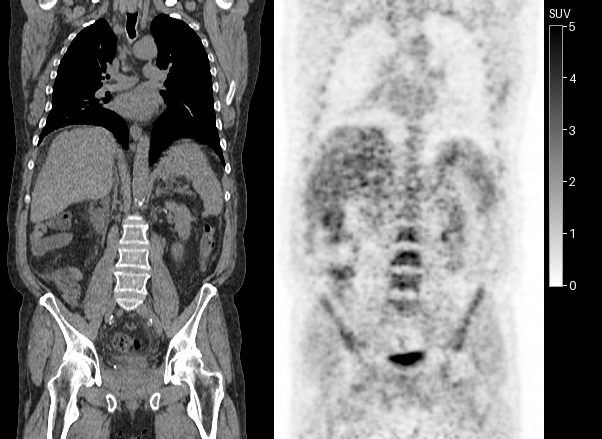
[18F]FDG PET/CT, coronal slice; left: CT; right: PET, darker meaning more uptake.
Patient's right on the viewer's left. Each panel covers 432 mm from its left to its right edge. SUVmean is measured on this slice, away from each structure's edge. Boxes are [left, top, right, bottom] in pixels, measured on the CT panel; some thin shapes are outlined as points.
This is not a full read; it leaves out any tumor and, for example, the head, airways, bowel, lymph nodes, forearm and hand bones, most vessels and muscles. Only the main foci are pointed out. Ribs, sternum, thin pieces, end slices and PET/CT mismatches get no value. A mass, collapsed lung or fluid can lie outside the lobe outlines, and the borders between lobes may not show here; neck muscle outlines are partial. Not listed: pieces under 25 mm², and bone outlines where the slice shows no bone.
The plane lies in the middle of the trunk.
| Structure | Location | Uptake |
|---|---|---|
| left adrenal gland | [156, 186, 165, 196] | - |
| right adrenal gland | [113, 165, 118, 188] | - |
| urinary bladder | [120, 356, 124, 359] | - |
| left kidney | [163, 201, 192, 256] | SUVmean about 2.4 |
| liver | [30, 128, 115, 222] | SUVmean about 2.4 |
| left lower lobe | [149, 92, 223, 162] | SUVmean about 0.5 |
| right lower lobe | [39, 88, 127, 147] | SUVmean about 0.6 |
| right middle lobe | [73, 84, 100, 93] | - |
| left upper lobe | [151, 15, 210, 98] | SUVmean about 0.5 |
| right upper lobe | [54, 19, 115, 89] | SUVmean about 0.5 |
| spleen | [160, 143, 221, 215] | SUVmean about 2.1 |
| right thyroid lobe | [119, 0, 125, 14] | - |
| left atrium | [115, 88, 156, 117] | SUVmean about 1.7 |
| aorta | [132, 133, 150, 203] and [133, 41, 157, 59] | SUVmean about 2.0 |
| left iliac vein | [137, 304, 161, 335] | SUVmean about 1.8 |
| right iliac vein | [105, 300, 114, 320] | - |
| portal and splenic vein | [187, 191, 193, 194] | - |
| pulmonary artery | [102, 75, 134, 91] and [144, 66, 162, 78] | SUVmean about 1.5 |
| left gluteus medius | [208, 296, 228, 365] | SUVmean about 1.3 |
| right gluteus medius | [27, 313, 51, 376] | SUVmean about 1.2 |
| left gluteus minimus | [196, 311, 214, 367] | SUVmean about 1.3 |
| right gluteus minimus | [46, 313, 64, 370] | SUVmean about 1.5 |
| left iliopsoas | outline 153,233 159,238 162,262 174,289 177,315 182,312 198,291 195,309 178,331 172,335 163,327 163,323 152,303 151,276 153,268 149,258 149,251 151,250 151,235 | SUVmean about 1.1 |
| right iliopsoas | outline 111,227 115,227 117,239 115,240 115,260 111,270 112,280 109,295 106,307 92,337 86,337 63,316 57,302 61,302 69,311 79,315 85,314 85,296 88,285 104,252 105,240 | SUVmean about 1.1 |
| left ilium and acetabulum | outline 203,283 209,283 215,290 201,311 195,328 193,344 200,355 193,359 183,359 176,364 174,369 173,365 171,374 173,375 175,371 176,376 181,380 179,384 173,384 172,382 165,384 163,377 165,376 165,358 168,354 169,343 196,309 | SUVmean about 2.0 |
| left inferior pubic (ischiopubic) ramus and ischium | [149, 392, 160, 410] | SUVmean about 1.9 |
| right ilium and acetabulum | outline 45,293 51,293 56,307 68,324 90,341 98,362 100,385 88,384 90,377 93,377 94,373 92,370 88,370 83,363 80,361 66,361 64,355 67,350 67,343 62,328 51,311 40,303 40,298 | SUVmean about 2.0 |
| right inferior pubic (ischiopubic) ramus and ischium | [105, 394, 115, 412] | SUVmean about 1.9 |
| left clavicle | [166, 0, 175, 7] | - |
| right clavicle | [92, 0, 98, 1] | - |
| left femur | [174, 355, 223, 438] | SUVmean about 1.2 |
| right femur | [47, 358, 89, 438] | SUVmean about 1.1 |
| left humerus | [215, 0, 231, 8] | - |
| right humerus | [40, 0, 55, 8] | SUVmean about 0.9 |
| left scapula | [226, 81, 234, 104] | - |
| vertebrae (parts of five levels) | [128, 214, 141, 218] and [119, 225, 146, 243] and [116, 250, 150, 269] and [114, 272, 148, 294] and [116, 298, 142, 310] | SUVmean about 3.4 |
| right ribs | [83, 21, 93, 25] and [68, 34, 75, 38] and [60, 47, 66, 53] and [54, 60, 59, 65] and [50, 71, 56, 78] and [46, 86, 51, 93] and [45, 101, 51, 112] and [39, 118, 44, 127] and [33, 135, 37, 143] and [29, 159, 32, 168] and [25, 195, 29, 200] | - |
| left ribs | [170, 13, 179, 18] and [189, 24, 197, 29] and [201, 39, 207, 46] and [208, 54, 212, 61] and [210, 68, 215, 76] and [212, 83, 217, 91] and [215, 101, 219, 112] and [215, 120, 220, 130] and [220, 139, 225, 147] and [226, 163, 229, 172] and [226, 191, 228, 198] | - |
On PET there is increased uptake at [115, 353, 147, 365], in or next to the urinary bladder (peak over SUV 5, where the scale ends).